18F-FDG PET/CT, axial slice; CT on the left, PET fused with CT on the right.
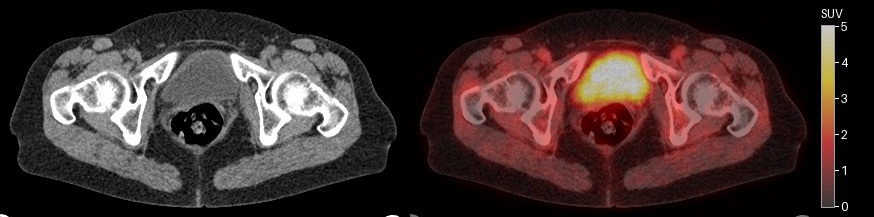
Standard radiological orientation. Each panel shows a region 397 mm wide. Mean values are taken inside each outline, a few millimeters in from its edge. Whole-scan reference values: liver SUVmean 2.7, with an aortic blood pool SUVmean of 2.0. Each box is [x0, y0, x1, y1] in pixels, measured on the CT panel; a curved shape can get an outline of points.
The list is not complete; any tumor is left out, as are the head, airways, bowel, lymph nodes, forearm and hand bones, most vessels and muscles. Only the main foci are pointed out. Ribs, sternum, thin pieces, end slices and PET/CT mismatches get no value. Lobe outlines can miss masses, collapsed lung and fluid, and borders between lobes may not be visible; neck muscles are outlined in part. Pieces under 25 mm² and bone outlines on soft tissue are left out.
Pelvic level.
[{"structure": "bladder", "location": "[162, 51, 238, 100]", "uptake": "peak above the display maximum of SUV 5"}, {"structure": "left femoral artery", "location": "[268, 45, 275, 54]"}, {"structure": "right femoral artery", "location": "[127, 48, 134, 57]"}, {"structure": "left femoral vein", "location": "[261, 48, 271, 60]"}, {"structure": "right femoral vein", "location": "[133, 50, 140, 60]"}, {"structure": "left gluteus maximus", "location": "outline 352,130 355,135 351,143 328,160 231,189 222,189 218,184 218,173 222,168 244,159 304,139 340,138", "uptake": "mean SUV 0.8"}, {"structure": "right gluteus maximus", "location": "outline 50,122 80,128 125,152 171,168 178,178 177,186 172,189 150,186 68,154 48,135", "uptake": "mean SUV 0.8"}, {"structure": "left iliopsoas muscle", "location": "[279, 50, 318, 80]", "uptake": "mean SUV 0.9"}, {"structure": "right iliopsoas muscle", "location": "[96, 51, 123, 67]", "uptake": "mean SUV 1.0"}, {"structure": "left acetabulum, superior pubic ramus and ischium", "location": "outline 228,53 235,53 271,71 272,78 264,90 264,100 284,108 291,118 281,125 272,144 264,144 259,138 261,122 255,98 258,82 254,77 248,77 246,81 236,77", "uptake": "mean SUV 1.4"}, {"structure": "right acetabulum, superior pubic ramus and ischium", "location": "outline 172,51 178,51 178,58 166,80 156,83 150,78 143,84 146,101 140,119 140,140 135,144 127,143 111,116 128,102 134,104 138,100 132,78", "uptake": "mean SUV 1.3"}, {"structure": "left femur", "location": "[272, 71, 348, 136]", "uptake": "mean SUV 0.6"}, {"structure": "right femur", "location": "[50, 71, 129, 124]", "uptake": "mean SUV 0.7"}]